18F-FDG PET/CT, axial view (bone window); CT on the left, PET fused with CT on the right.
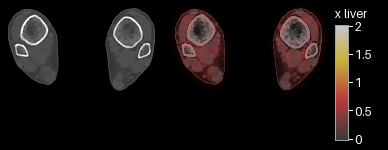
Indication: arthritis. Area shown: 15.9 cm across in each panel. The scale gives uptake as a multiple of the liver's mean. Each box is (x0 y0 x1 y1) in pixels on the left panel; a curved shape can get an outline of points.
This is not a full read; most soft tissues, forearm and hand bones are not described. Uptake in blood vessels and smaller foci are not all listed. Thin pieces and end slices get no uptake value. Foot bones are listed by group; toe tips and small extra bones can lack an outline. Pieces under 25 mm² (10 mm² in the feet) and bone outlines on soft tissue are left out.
Lower legs.
The left fibula is at (138 42 150 58). Right fibula at (15 43 28 56). Left tibia, (113 16 143 48), mean uptake 0.1 times the liver's. The right tibia is at (19 14 48 45), mean uptake 0.1 times the liver's.